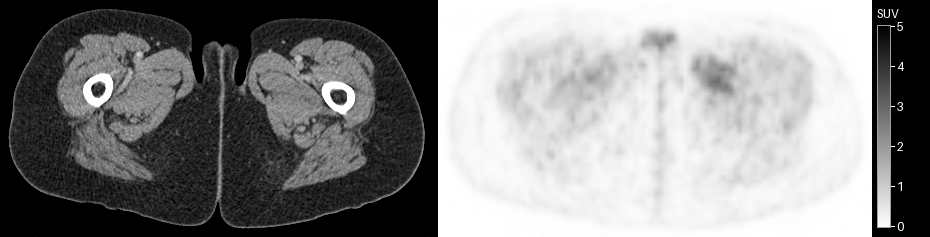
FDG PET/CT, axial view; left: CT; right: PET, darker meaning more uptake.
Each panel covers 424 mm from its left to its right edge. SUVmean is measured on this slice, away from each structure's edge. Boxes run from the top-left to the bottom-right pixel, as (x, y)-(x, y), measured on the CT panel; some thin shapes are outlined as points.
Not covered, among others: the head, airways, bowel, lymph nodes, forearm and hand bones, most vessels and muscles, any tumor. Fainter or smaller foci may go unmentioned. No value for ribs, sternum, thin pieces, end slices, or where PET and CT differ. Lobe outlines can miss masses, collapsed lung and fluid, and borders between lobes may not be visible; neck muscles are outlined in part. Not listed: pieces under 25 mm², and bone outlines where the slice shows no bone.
Upper thighs.
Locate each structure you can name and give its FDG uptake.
Left gluteus maximus, (299, 125)-(358, 182), mean SUV 0.6. Right gluteus maximus (76, 123)-(139, 175): mean SUV 0.6. Left femur (322, 81)-(354, 113): mean SUV 0.7. The right femur is at (83, 73)-(112, 106), mean SUV 0.6.